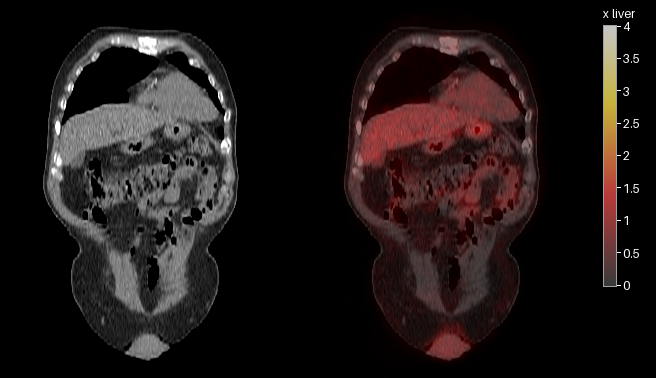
18F-FDG PET/CT, coronal view; CT on the left, PET fused with CT on the right.
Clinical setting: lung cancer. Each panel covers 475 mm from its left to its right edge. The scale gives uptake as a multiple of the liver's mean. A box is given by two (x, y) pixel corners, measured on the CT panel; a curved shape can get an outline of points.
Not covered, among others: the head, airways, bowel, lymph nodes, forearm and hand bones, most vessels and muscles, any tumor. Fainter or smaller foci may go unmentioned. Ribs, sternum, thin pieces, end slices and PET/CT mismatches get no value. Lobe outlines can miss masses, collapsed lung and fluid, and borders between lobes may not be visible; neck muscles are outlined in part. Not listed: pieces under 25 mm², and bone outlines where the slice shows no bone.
The plane lies in the front part of the trunk.
Gallbladder (70, 150)-(84, 168): mean uptake 0.7 times the liver's. Liver (61, 103)-(173, 165): mean uptake on this slice 0.9 times the whole liver's mean. Right middle lobe (64, 72)-(146, 118): mean uptake 0.2 times the liver's. The left upper lobe is at outline (175, 53) (183, 53) (187, 59) (188, 66) (193, 66) (194, 69) (198, 69) (199, 72) (203, 72) (206, 75) (208, 83) (216, 91) (218, 102) (223, 111) (215, 105) (211, 94) (203, 83) (199, 83) (198, 80) (194, 80) (185, 71) (181, 71) (177, 65) (174, 65) (173, 61) (168, 61) (168, 56) (174, 56) and (219, 128)-(223, 136). Right upper lobe, (83, 47)-(156, 71), mean uptake 0.2 times the liver's. Stomach (165, 122)-(190, 140) and (121, 134)-(153, 152): mean uptake 1.0 times the liver's. The myocardium is at (187, 97)-(216, 121). The right atrium is at (139, 94)-(147, 102). Left ventricle at (204, 109)-(208, 115). The right ventricle is at (148, 72)-(200, 121), mean uptake 0.6 times the liver's. Sternum: (138, 37)-(158, 55). Right ribs: (92, 53)-(98, 61) and (77, 69)-(81, 74) and (68, 84)-(73, 90) and (61, 100)-(65, 108) and (56, 122)-(59, 133) and (54, 153)-(59, 158). Left ribs at (195, 62)-(199, 65) and (208, 75)-(213, 83) and (218, 94)-(221, 102) and (225, 112)-(229, 121) and (222, 141)-(229, 149).